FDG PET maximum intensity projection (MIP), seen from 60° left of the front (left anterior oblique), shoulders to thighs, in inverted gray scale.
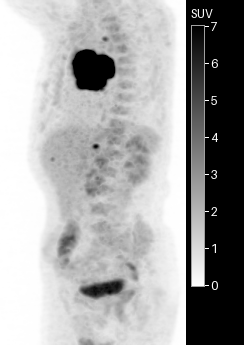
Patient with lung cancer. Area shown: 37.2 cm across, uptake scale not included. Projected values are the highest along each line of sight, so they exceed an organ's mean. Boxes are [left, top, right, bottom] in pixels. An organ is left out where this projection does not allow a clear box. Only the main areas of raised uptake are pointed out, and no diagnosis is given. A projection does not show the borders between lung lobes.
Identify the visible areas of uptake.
From top to bottom:
- Liver: [37, 125, 105, 225]; around SUV 1.9 as projected
- Left kidney: [117, 133, 155, 192]; SUV up to 3.8 here
- Right kidney: [80, 146, 112, 200]; SUV up to 4.4 here
- Bladder: [76, 277, 128, 305]; peak above the display maximum of SUV 7
Increased uptake in the chest, right of the midline covers [68, 47, 117, 92] (peak above the display maximum of SUV 7). Focal uptake over the right adrenal, at [92, 143, 100, 148]: peak above the display maximum of SUV 7. Focal uptake in the chest, near the midline, at [100, 35, 109, 42]: SUV up to 5.0 here.
Further increased uptake at [61, 235, 75, 248] (SUV up to 5.0 here) lies outside the named organs, though on this projection it may overlap them.